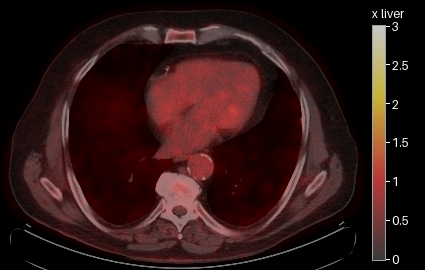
PET/CT with FDG, axial slice; PET fused with CT.
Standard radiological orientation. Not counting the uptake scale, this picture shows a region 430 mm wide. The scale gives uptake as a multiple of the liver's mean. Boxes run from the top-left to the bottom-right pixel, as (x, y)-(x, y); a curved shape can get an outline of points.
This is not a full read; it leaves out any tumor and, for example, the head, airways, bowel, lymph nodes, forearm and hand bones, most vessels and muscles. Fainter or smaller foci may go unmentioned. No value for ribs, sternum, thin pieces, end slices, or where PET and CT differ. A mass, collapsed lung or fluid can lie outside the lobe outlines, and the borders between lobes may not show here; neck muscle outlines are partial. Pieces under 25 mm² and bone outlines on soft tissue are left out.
Thoracic level.
Outlined structures:
Left lower lobe: (208, 118)-(300, 225); mean uptake 0.3 times the liver's
Right lower lobe: (69, 125)-(171, 224); mean uptake 0.3 times the liver's
Right middle lobe: (69, 45)-(172, 137); mean uptake 0.3 times the liver's
Left upper lobe: (262, 71)-(300, 123)
Myocardium: outline (234, 62) (251, 65) (258, 74) (260, 88) (254, 108) (245, 124) (234, 132) (223, 134) (219, 129) (233, 122) (250, 98) (254, 86) (252, 73) (244, 67) (232, 69) (211, 92) (192, 102) (191, 97) (219, 70); mean uptake 0.6 times the liver's
Left atrium: (164, 109)-(216, 152); mean uptake 0.7 times the liver's
Right atrium: (144, 76)-(186, 125); mean uptake 0.7 times the liver's
Left ventricle: (192, 68)-(253, 129); mean uptake 0.8 times the liver's
Right ventricle: (169, 57)-(233, 98); mean uptake 0.7 times the liver's
Aorta: (187, 153)-(213, 179); mean uptake 0.8 times the liver's
Left deep back muscles: (184, 223)-(219, 246); mean uptake 0.3 times the liver's
Right deep back muscles: (139, 222)-(175, 242); mean uptake 0.3 times the liver's
Left scapula: (305, 172)-(325, 195)
Right scapula: (41, 178)-(61, 199)
Sternum: (164, 29)-(196, 43)
Vertebrae (parts of two levels): (161, 175)-(198, 218) and (162, 216)-(195, 230)
Right ribs: (75, 58)-(95, 81) and (62, 106)-(67, 145) and outline (68, 175) (74, 177) (92, 217) (107, 231) (95, 225) (82, 210) (72, 191) and (143, 200)-(164, 224)
Left ribs: (265, 50)-(289, 74) and (301, 96)-(308, 138) and outline (303, 160) (299, 176) (286, 203) (277, 215) (266, 224) (281, 205) (282, 196) (296, 167) and outline (196, 202) (213, 220) (231, 233) (220, 233) (207, 225) (195, 211)